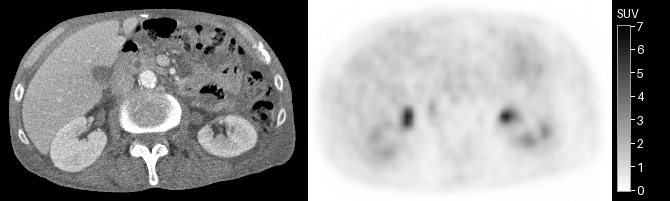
18F-FDG PET/CT, axial slice; left: CT; right: PET, darker meaning more uptake.
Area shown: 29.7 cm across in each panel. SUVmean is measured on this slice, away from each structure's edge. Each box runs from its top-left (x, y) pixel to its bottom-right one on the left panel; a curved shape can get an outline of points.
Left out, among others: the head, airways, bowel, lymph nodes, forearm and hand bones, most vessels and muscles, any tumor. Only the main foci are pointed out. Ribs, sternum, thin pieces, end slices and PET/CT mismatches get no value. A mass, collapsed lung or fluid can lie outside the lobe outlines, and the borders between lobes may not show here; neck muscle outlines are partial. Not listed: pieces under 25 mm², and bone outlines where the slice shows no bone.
Abdomen.
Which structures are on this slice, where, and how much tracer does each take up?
Outlined structures:
Gallbladder: (92, 66) to (109, 82)
Left kidney: (198, 116) to (256, 156); SUVmean about 1.8
Right kidney: (50, 116) to (106, 170); SUVmean about 1.8
Liver: (23, 20) to (123, 152) and (123, 17) to (135, 32); SUVmean about 1.3
Pancreas: (127, 48) to (159, 69); SUVmean about 1.1
Aorta: (140, 70) to (155, 87); SUVmean about 1.4
Inferior vena cava: (112, 73) to (134, 93); SUVmean about 1.1
Left deep back muscles: (160, 150) to (223, 187); SUVmean about 0.6
Right deep back muscles: (91, 157) to (146, 188); SUVmean about 0.5
Left psoas: (180, 110) to (189, 135)
Right psoas: (109, 111) to (119, 142)
Vertebra: outline (170, 97) (179, 103) (180, 118) (177, 124) (165, 130) (145, 132) (130, 132) (124, 129) (121, 122) (124, 113) (125, 121) (132, 127) (159, 128) (163, 123) (168, 122) (176, 115) (175, 103) and outline (135, 145) (142, 145) (150, 154) (156, 145) (163, 145) (168, 151) (155, 160) (155, 184) (149, 181) (146, 160) (140, 155) (132, 155); SUVmean about 1.1
Right ribs: (15, 83) to (23, 98) and (18, 130) to (26, 142)
Left ribs: (263, 50) to (268, 61) and (273, 74) to (282, 89) and (278, 108) to (285, 124)
Increased uptake in or close to the left kidney lies at (193, 111) to (204, 121); peak SUV 6.0 in this picture. On PET there is increased uptake at (95, 110) to (103, 126), in or next to the right kidney (peak SUV 5.9 in this picture).